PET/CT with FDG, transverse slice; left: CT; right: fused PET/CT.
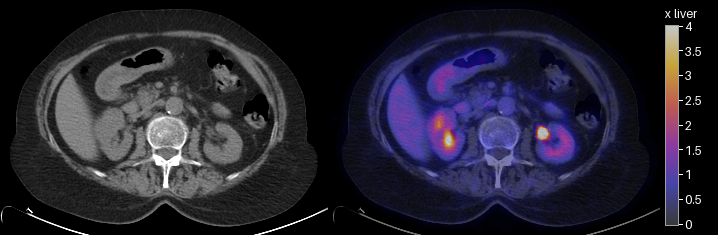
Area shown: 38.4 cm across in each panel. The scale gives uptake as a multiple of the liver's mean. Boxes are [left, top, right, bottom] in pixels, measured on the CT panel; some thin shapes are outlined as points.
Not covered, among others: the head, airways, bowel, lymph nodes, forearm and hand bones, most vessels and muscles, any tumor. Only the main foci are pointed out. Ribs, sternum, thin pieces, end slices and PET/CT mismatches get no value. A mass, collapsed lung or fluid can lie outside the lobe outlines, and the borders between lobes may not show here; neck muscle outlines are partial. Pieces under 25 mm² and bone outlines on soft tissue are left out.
Abdominal level.
[{"structure": "left kidney", "location": "[204, 123, 241, 163]", "uptake": "mean uptake 1.4 times the liver's"}, {"structure": "right kidney", "location": "[94, 109, 132, 159]", "uptake": "mean uptake 1.7 times the liver's"}, {"structure": "liver", "location": "[55, 74, 97, 160]", "uptake": "mean uptake on this slice 1.0 times the whole liver's mean"}, {"structure": "pancreas", "location": "[136, 85, 159, 105]", "uptake": "mean uptake 0.6 times the liver's"}, {"structure": "stomach", "location": "[118, 46, 173, 76]", "uptake": "mean uptake 0.8 times the liver's"}, {"structure": "aorta", "location": "[164, 96, 182, 113]", "uptake": "mean uptake 0.8 times the liver's"}, {"structure": "inferior vena cava", "location": "[144, 104, 154, 109]"}, {"structure": "left deep back muscles", "location": "[171, 167, 216, 197]", "uptake": "mean uptake 0.3 times the liver's"}, {"structure": "right deep back muscles", "location": "[113, 167, 161, 195]", "uptake": "mean uptake 0.4 times the liver's"}, {"structure": "left psoas", "location": "[188, 131, 198, 156]"}, {"structure": "right psoas", "location": "[135, 130, 144, 155]"}, {"structure": "vertebra", "location": "[147, 117, 186, 149] and outline 153,155 166,161 180,155 185,160 199,164 180,161 172,165 167,174 167,186 165,187 163,186 163,167 151,159", "uptake": "mean uptake 0.7 times the liver's"}, {"structure": "right rib", "location": "[94, 170, 104, 176]"}, {"structure": "left rib", "location": "[227, 173, 237, 179]"}]
Increased uptake in or close to the left kidney lies at [204, 126, 217, 139]; peak over 4 x liver, where the scale ends. On PET there is increased uptake at [103, 116, 110, 129] and [110, 129, 122, 149], in or next to the right kidney (highest among them: peak over 4 x liver, where the scale ends).